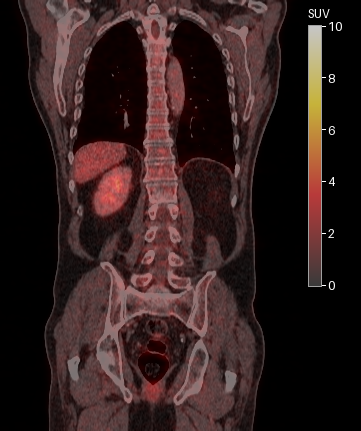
FDG PET/CT, coronal slice; fused image.
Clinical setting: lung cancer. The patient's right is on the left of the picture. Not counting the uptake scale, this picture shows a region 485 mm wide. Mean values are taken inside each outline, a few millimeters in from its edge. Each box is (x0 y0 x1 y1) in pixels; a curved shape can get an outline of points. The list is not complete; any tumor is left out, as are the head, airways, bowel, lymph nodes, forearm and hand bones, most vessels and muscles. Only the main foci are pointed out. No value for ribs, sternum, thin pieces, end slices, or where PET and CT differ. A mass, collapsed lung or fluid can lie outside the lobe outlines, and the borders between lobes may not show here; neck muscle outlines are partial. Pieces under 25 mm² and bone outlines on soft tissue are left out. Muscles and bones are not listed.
The plane lies in the back part of the trunk.
Right kidney (93 167 130 215): SUVmean about 2.9. Liver (73 142 126 183): SUVmean about 2.3. Left lower lobe (174 45 234 171): SUVmean about 0.4. Right lower lobe (73 66 145 151): SUVmean about 0.4. Left upper lobe, (173 21 215 53), SUVmean about 0.3. The right upper lobe is at (84 22 143 102), SUVmean about 0.4. The aorta is at (167 58 184 115), SUVmean about 1.6.
Increased uptake in or close to the right kidney lies at (107 193 109 196) and (115 180 118 190); highest among them: peak SUV 4.4 in this picture.